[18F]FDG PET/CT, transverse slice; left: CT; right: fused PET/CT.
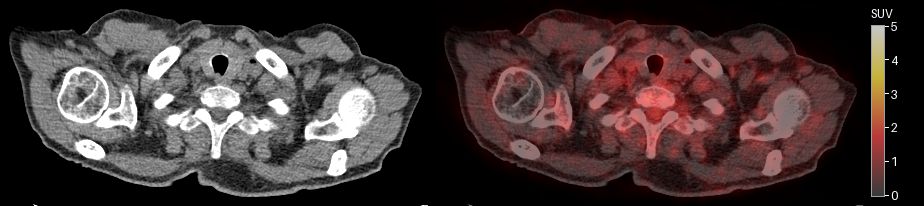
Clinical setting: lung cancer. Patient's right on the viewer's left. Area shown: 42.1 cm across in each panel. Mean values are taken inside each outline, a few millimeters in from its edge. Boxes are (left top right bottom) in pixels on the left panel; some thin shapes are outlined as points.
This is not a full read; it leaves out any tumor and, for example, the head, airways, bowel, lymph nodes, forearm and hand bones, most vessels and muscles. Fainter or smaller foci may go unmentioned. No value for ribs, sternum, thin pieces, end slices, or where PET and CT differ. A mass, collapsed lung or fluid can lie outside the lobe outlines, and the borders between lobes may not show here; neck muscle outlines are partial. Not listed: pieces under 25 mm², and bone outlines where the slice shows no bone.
Level of the thoracic inlet.
On this slice:
Left thyroid lobe: (219 42 242 77); SUVmean 0.8
Right thyroid lobe: (200 42 218 75); SUVmean 0.9
Left deep back muscles: (224 130 249 157); SUVmean 0.6
Right deep back muscles: (184 127 209 152); SUVmean 0.8
Left clavicle: (255 48 286 78); SUVmean 0.7
Right clavicle: (148 45 180 81); SUVmean 0.4
Left humerus: (336 87 373 129); SUVmean 0.3
Right humerus: (57 67 108 124); SUVmean 0.3
Left scapula: (305 113 358 142) and (328 149 346 175); SUVmean 0.6
Right scapula: (93 91 136 128) and (75 139 104 159); SUVmean 0.7
Vertebrae (parts of two levels): (201 85 238 107) and (181 108 209 129) and (227 111 257 134) and outline 203,118 209,118 218,125 227,119 237,121 223,133 218,147 220,150 218,157 212,155 212,132; SUVmean 1.6
Right ribs: (155 95 172 107) and (167 109 190 124)
Left ribs: (268 99 286 114) and (253 117 272 129)